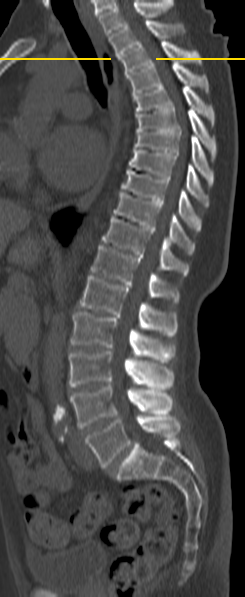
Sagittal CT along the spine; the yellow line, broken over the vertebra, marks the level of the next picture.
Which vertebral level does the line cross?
The line runs through the body of T3.
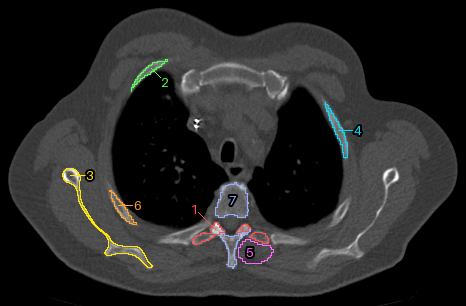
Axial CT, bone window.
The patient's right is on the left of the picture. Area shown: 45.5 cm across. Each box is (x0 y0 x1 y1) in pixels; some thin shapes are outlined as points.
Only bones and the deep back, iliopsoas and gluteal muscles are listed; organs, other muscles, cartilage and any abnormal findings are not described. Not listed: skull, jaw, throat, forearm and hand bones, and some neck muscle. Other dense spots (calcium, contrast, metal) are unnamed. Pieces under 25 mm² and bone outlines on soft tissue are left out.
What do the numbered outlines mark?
1: T4
2: right rib 2
3: right scapula
4: left rib 2
5: left paraspinal muscles
6: right rib 3
7: T3
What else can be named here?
Left rib 1: (275 75 288 98)
Left rib 3: (328 199 348 228)
Left rib 4: (270 233 305 243)
Right rib 4: outline 208,220 207,226 193,235 188,243 162,241 165,236
Sternum: (199 62 264 89)
Left scapula: outline 392,167 397,170 398,179 388,187 381,210 358,240 363,254 359,257 330,254 309,265 322,248 348,245 374,219 384,196 382,174
Right paraspinal muscles: (189 239 224 263)